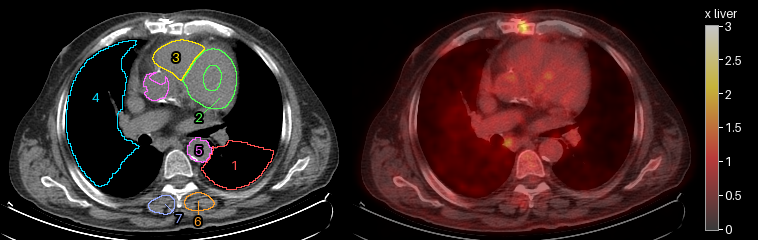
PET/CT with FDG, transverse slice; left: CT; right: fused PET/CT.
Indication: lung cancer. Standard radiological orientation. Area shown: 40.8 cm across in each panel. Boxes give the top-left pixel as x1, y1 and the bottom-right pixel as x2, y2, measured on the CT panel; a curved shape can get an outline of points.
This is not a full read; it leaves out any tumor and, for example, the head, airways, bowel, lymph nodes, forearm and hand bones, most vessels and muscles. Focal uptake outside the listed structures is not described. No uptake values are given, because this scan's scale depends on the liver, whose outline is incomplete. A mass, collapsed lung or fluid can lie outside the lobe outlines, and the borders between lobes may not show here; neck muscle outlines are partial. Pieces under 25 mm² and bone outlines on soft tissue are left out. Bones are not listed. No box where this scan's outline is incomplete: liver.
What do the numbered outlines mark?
1: left lower lobe
2: myocardium
3: right ventricle
4: right upper lobe
5: aorta
6: left deep back muscles
7: right deep back muscles
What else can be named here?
Right lower lobe: x1=99 y1=146 x2=162 y2=196
Right middle lobe: x1=122 y1=48 x2=134 y2=76
Left upper lobe: x1=222 y1=44 x2=281 y2=149
Right atrium: x1=127 y1=70 x2=139 y2=92
Left ventricle: x1=204 y1=66 x2=220 y2=89
Pulmonary artery: x1=125 y1=111 x2=165 y2=136